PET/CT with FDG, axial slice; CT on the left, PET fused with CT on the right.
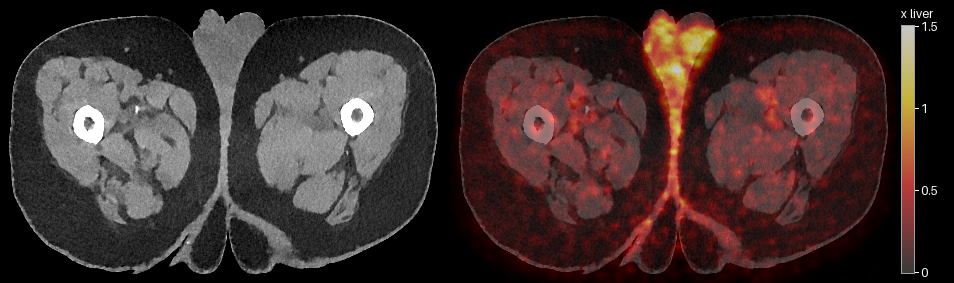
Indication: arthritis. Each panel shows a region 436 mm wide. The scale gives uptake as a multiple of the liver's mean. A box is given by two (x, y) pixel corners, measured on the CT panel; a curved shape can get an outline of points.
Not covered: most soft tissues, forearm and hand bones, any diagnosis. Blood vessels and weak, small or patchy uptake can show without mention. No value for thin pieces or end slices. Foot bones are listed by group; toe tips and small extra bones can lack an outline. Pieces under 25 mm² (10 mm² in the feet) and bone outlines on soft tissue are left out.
Thigh level.
| Structure | Location | Uptake |
|---|---|---|
| left femur | (341, 96)-(373, 135) | mean uptake 0.2 times the liver's |
| right femur | (73, 104)-(105, 143) | mean uptake 0.2 times the liver's |
Increased uptake between the thighs covers (203, 27)-(266, 92) (peak above 1.5 times the liver's mean, the top of the scale).